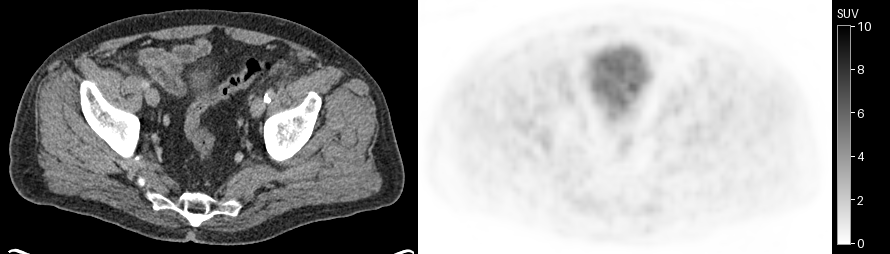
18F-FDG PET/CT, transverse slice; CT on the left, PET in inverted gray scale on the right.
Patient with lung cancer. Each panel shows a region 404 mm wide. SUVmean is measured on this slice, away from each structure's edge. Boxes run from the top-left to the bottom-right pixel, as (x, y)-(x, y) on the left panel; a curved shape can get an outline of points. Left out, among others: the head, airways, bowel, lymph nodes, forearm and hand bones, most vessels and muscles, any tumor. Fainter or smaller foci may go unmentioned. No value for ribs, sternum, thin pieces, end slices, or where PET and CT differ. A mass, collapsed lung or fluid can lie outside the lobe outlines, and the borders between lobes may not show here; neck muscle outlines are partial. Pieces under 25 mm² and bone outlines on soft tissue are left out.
The slice passes through the pelvis.
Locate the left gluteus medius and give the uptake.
At (288, 97)-(371, 179); SUVmean 0.8.
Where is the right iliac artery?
At (140, 80)-(148, 88).
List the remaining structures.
Right gluteus medius: (40, 81)-(111, 168); SUVmean 0.9
Left gluteus maximus: (240, 171)-(376, 225); SUVmean 0.7
Right gluteus minimus: outline (64, 75) (70, 77) (76, 87) (80, 114) (107, 144) (107, 150) (78, 136) (64, 116) (60, 96) (60, 80); SUVmean 1.0
Right ilium: (81, 81)-(139, 156); SUVmean 1.5
Left iliac vein: (251, 95)-(265, 116)
Right gluteus maximus: outline (44, 154) (64, 166) (76, 167) (128, 186) (150, 204) (151, 216) (141, 219) (110, 203) (57, 190) (44, 177) (41, 168) (41, 155); SUVmean 0.6
Left iliopsoas: (269, 69)-(334, 111); SUVmean 1.0
Right iliopsoas: (80, 61)-(140, 111); SUVmean 1.1
Right iliac vein: (145, 87)-(159, 105)
Left gluteus minimus: outline (337, 92) (344, 97) (344, 102) (336, 130) (310, 156) (300, 156) (322, 125) (326, 101); SUVmean 0.9
Left iliac artery: (265, 89)-(274, 102)
Left ilium: (265, 92)-(321, 160); SUVmean 1.3
Sacrum: (148, 194)-(240, 225); SUVmean 1.1
There is also increased uptake at (175, 49)-(226, 108) (peak SUV 5.8 in this picture).